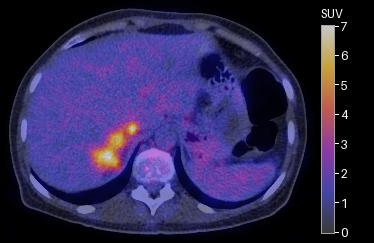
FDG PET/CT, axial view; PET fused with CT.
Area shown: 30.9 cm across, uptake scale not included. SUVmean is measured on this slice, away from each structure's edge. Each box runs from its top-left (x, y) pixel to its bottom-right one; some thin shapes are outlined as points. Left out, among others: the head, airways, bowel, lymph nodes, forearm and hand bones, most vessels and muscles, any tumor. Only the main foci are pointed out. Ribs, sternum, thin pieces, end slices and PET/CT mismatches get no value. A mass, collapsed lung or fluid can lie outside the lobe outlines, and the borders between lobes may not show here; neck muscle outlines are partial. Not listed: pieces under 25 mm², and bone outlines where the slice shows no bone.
Level of the lung bases and upper abdomen.
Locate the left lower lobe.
Outline (178, 151) (184, 175) (202, 194) (214, 201) (246, 203) (235, 207) (214, 207) (194, 197) (184, 186) (176, 170) (174, 157).
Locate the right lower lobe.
Outline (131, 159) (126, 183) (106, 200) (73, 203) (57, 197) (48, 189) (64, 194) (97, 190) (117, 179).
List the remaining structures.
Spleen: (188, 161) to (275, 201); SUVmean 2.0
Aorta: (154, 125) to (177, 149); SUVmean 1.5
Right ribs: (64, 34) to (81, 47) and (30, 73) to (40, 90) and (22, 119) to (26, 140) and (30, 174) to (49, 197) and (76, 205) to (94, 212)
Right deep back muscles: (99, 199) to (149, 221); SUVmean 0.6
Stomach: (181, 51) to (250, 161); SUVmean 1.4
Inferior vena cava: (130, 121) to (140, 130)
Left ribs: (282, 79) to (292, 98) and (288, 121) to (294, 141) and (264, 173) to (284, 198) and (198, 204) to (213, 212)
Vertebrae (parts of two levels): (136, 148) to (173, 181) and (161, 184) to (172, 193) and (134, 185) to (147, 193) and (133, 191) to (172, 213)
Liver: (27, 31) to (212, 192)
Left deep back muscles: (158, 199) to (206, 221); SUVmean 0.7
Focal uptake at the edge of the liver, at (93, 122) to (137, 167): peak above SUV 7, the top of the scale.